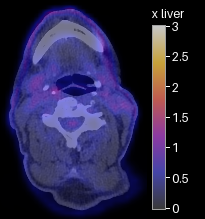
18F-FDG PET/CT, axial slice; fused image.
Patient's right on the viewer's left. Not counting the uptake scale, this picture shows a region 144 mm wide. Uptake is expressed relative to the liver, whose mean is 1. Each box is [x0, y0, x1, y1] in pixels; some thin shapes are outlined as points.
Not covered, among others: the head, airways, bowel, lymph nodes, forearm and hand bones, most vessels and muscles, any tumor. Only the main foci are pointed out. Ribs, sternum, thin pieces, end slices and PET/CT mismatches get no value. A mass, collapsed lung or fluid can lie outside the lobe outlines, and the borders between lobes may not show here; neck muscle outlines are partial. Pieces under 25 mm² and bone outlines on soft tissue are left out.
Level of the middle cervical spine.
[{"structure": "cervical vertebrae (parts of two levels)", "location": "[59, 97, 76, 107] and outline 59,104 66,114 75,112 79,104 88,106 85,108 88,114 101,112 98,117 101,125 80,131 75,145 68,145 58,128 43,122 43,114 55,114", "uptake": "mean uptake 0.4 times the liver's"}]